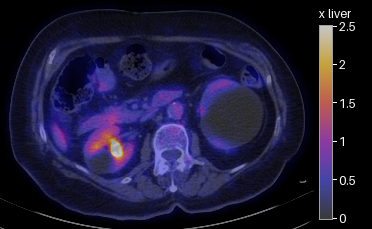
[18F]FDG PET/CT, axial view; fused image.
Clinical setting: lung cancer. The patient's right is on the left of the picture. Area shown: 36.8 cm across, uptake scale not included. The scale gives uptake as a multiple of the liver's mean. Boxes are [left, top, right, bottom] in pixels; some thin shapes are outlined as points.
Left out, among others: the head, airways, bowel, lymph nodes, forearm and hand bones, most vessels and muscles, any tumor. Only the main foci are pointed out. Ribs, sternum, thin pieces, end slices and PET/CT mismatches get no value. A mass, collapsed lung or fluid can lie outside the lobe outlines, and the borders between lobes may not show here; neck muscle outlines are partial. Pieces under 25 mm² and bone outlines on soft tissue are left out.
Abdomen.
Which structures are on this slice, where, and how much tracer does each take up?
Left kidney: [208, 131, 245, 148] and [209, 81, 221, 89]. Right kidney [84, 126, 133, 172]: about 0.8 x liver. Liver: [52, 126, 66, 150]. Pancreas [106, 106, 137, 120]: about 0.7 x liver. The stomach with its contents is at [154, 59, 175, 77]. Aorta, [167, 103, 183, 118], about 0.7 x liver. IVC at [140, 113, 149, 121]. Left paraspinal muscles [180, 166, 223, 194]: about 0.2 x liver. Right paraspinal muscles [115, 175, 166, 199]: about 0.3 x liver. Left psoas muscle: [191, 134, 198, 153]. The right psoas muscle is at [141, 139, 149, 162]. The vertebrae (parts of two levels) are at [153, 124, 202, 174] and [160, 165, 167, 173] and [177, 165, 182, 169] and [170, 184, 175, 191], about 0.6 x liver. Right ribs: [40, 125, 45, 141] and [75, 164, 86, 172] and [121, 178, 130, 182]. The left ribs are at [275, 117, 279, 132] and [231, 164, 245, 172].
On PET there is increased uptake at [110, 139, 122, 157], in or next to the right kidney (peak above the display maximum of 2.5 x liver).